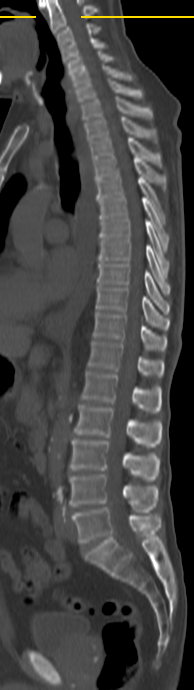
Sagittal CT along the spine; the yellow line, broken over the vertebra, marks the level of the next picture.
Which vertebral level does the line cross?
Level: C2.
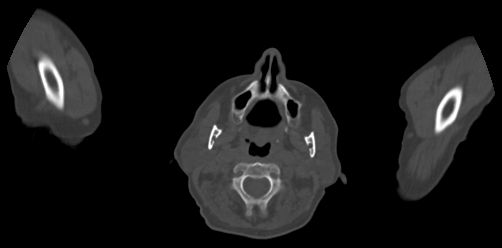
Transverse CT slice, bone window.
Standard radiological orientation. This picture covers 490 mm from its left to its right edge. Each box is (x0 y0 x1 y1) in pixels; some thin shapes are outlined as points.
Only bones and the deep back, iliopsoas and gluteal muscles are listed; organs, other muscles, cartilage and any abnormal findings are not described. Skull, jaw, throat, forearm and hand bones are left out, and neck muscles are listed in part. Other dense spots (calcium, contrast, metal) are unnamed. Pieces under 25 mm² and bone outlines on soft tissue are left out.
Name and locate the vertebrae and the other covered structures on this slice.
Anatomy:
- C2: (232 162 279 215)
- Left humerus: (434 85 462 135)
- Right humerus: (38 52 64 110)